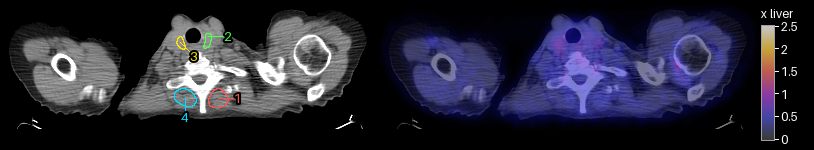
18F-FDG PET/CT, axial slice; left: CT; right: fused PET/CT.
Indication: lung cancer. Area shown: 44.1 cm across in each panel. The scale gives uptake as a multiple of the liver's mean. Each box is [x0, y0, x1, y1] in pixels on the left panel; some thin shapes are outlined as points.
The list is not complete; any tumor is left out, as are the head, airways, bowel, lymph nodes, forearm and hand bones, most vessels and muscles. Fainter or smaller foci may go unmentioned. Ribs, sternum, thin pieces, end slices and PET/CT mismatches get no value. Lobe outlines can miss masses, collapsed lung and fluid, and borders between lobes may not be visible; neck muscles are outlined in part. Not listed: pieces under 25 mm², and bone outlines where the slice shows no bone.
Lower neck and top of the chest.
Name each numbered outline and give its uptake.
1: left paraspinal muscles, about 0.5 x liver
2: left lobe of the thyroid
3: right lobe of the thyroid
4: right paraspinal muscles, about 0.4 x liver
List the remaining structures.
Left clavicle: [260, 64, 289, 84]; about 0.2 x liver
Left humerus: [294, 35, 330, 74]; about 0.2 x liver
Right humerus: [52, 53, 75, 80]; about 0.1 x liver
Left scapula: [308, 84, 324, 99] and [276, 59, 301, 77]
Right scapula: [84, 86, 90, 92]
Vertebrae (parts of three levels): [184, 53, 209, 72] and outline 209,66 225,76 207,93 205,111 201,112 200,98 193,89 185,84 170,88 167,83 193,72 189,77 196,85 201,86 208,77 200,71 and [225, 86, 231, 92]; about 0.6 x liver
Left rib: [219, 66, 245, 75]